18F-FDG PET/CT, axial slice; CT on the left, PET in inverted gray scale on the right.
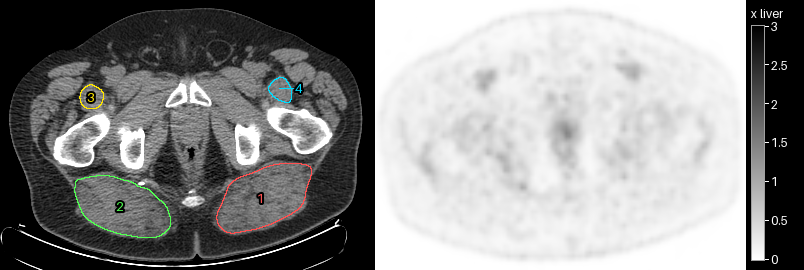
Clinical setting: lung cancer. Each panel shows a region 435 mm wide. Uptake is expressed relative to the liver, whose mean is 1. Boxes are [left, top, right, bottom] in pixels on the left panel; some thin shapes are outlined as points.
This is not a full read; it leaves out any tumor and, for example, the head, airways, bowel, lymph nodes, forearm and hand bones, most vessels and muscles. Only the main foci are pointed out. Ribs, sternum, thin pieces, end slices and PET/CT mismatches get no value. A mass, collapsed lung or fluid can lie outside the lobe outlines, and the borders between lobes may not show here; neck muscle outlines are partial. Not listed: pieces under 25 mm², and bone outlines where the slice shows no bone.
Pelvis.
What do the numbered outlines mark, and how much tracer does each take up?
1: left gluteus maximus, mean uptake 0.3 times the liver's
2: right gluteus maximus, mean uptake 0.3 times the liver's
3: right iliopsoas, mean uptake 0.2 times the liver's
4: left iliopsoas, mean uptake 0.3 times the liver's
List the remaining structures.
Right femoral vein: [114, 68, 121, 75]
Left ischium: [235, 125, 259, 164]; mean uptake 0.5 times the liver's
Left pubic bone: [190, 81, 210, 106]; mean uptake 0.5 times the liver's
Right ischium: [120, 129, 143, 169]; mean uptake 0.6 times the liver's
Right pubic bone: [166, 83, 186, 106]; mean uptake 0.6 times the liver's
Coccyx or lowest sacrum: [184, 192, 201, 206]
Left femur: [267, 106, 331, 153]; mean uptake 0.3 times the liver's
Right femur: [54, 113, 110, 166]; mean uptake 0.4 times the liver's